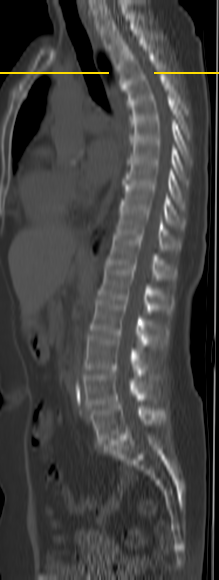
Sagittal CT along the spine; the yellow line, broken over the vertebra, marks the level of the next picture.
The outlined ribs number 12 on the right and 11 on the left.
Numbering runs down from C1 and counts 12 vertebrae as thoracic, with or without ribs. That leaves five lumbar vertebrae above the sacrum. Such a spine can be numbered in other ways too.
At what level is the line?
The line crosses the T4 vertebral body.
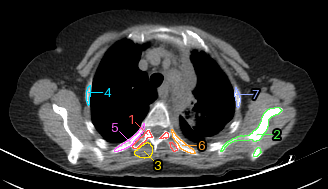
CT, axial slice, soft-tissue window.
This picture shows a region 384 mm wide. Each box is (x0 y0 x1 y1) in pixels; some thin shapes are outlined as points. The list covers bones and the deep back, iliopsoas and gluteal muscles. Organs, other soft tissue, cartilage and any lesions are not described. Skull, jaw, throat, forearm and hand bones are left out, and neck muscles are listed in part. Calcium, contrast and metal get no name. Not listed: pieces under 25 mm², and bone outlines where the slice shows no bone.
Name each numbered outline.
1: T5
2: left scapula
3: right paraspinal muscles
4: right rib
5: right rib
6: left rib
7: left rib
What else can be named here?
T4: (145 104 169 127) and (150 138 161 148)
Sternum: (142 27 186 43)
Right scapula: outline 54,105 65,109 69,129 79,140 97,147 101,153 100,158 93,149 85,146 78,152 74,162 69,159 72,141 64,127 63,118 54,110
Left paraspinal muscles: (159 142 179 158)
Right ribs: (87 122 94 133) and (98 140 106 147)
Left ribs: (230 122 237 132) and (210 143 219 150)